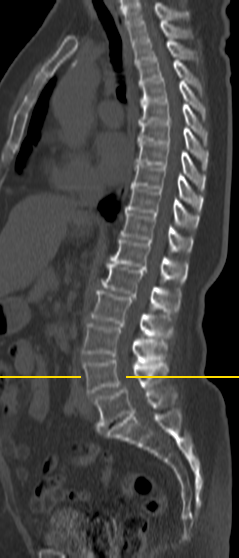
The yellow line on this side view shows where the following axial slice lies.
The line runs through the body of L4.
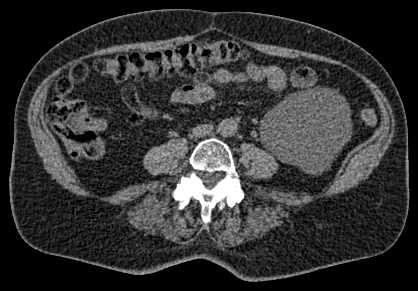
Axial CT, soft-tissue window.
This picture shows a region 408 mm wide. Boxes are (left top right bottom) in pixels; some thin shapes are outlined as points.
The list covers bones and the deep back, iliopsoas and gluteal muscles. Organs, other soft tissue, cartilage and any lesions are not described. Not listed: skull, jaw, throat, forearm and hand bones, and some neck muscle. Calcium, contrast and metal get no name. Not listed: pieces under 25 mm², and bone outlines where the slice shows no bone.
| Structure | Location |
|---|---|
| L4 vertebra | (180 177 239 220) and (190 138 235 175) |
| part of L5 | (174 178 189 199) and (231 186 242 201) |
| left deep back muscles | (214 197 279 245) |
| right deep back muscles | (130 192 198 240) |
| left psoas | (240 144 275 177) |
| right psoas | (147 138 187 173) |